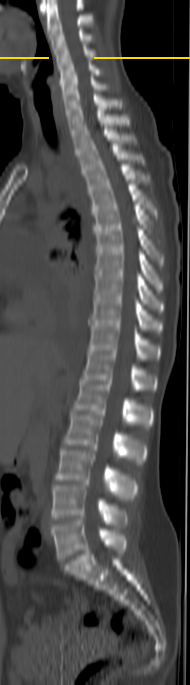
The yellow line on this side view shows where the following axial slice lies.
Level: C4.
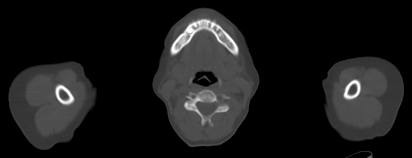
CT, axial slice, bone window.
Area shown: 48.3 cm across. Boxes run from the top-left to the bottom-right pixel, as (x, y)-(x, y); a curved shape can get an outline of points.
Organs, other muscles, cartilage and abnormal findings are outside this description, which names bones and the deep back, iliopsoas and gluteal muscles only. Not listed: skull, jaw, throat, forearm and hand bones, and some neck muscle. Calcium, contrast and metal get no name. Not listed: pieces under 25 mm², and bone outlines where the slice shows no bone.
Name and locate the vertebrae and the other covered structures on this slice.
The C4 vertebra is at outline (202, 90) (230, 97) (222, 101) (228, 107) (225, 111) (214, 112) (220, 106) (214, 101) (197, 101) (194, 104) (202, 115) (211, 115) (212, 125) (207, 121) (202, 124) (199, 114) (184, 106) (190, 92) (198, 93). Left humerus at (343, 79)-(361, 99). Right humerus: (55, 84)-(73, 104).